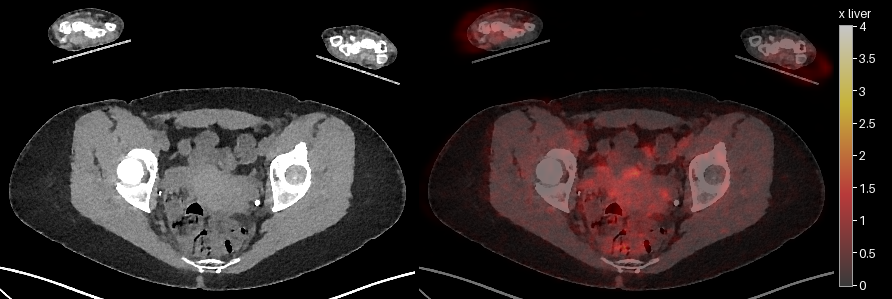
[18F]FDG PET/CT, axial slice; CT on the left, PET fused with CT on the right.
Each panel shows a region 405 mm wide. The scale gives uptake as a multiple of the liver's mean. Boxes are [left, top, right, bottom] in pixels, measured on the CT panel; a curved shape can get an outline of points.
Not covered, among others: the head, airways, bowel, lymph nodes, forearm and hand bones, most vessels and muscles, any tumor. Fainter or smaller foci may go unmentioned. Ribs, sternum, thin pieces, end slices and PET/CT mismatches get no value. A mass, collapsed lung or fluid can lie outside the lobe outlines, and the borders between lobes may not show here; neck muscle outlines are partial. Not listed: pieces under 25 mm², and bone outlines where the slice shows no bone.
Pelvic level.
Anatomy and uptake:
- Right external iliac or femoral artery: [152, 128, 159, 135]
- Left external iliac or femoral vein: [258, 138, 268, 155]
- Right external iliac or femoral vein: [157, 135, 168, 149]
- Left gluteus maximus: outline 346,182 348,201 339,217 257,263 246,261 252,247 266,233 281,222 327,201; mean uptake 0.3 times the liver's
- Right gluteus maximus: outline 74,175 87,188 126,211 170,245 182,264 175,266 161,260 81,212 72,198; mean uptake 0.3 times the liver's
- Left gluteus medius: [317, 128, 350, 201]; mean uptake 0.3 times the liver's
- Right gluteus medius: [72, 124, 102, 194]; mean uptake 0.3 times the liver's
- Left gluteus minimus: [308, 159, 325, 200]
- Right gluteus minimus: [97, 148, 116, 192]
- Left iliopsoas: [266, 120, 311, 154]; mean uptake 0.4 times the liver's
- Right iliopsoas: [118, 115, 156, 149]; mean uptake 0.4 times the liver's
- Left ilium and acetabulum: [269, 142, 310, 212]; mean uptake 0.3 times the liver's
- Right acetabulum: [117, 148, 157, 212]; mean uptake 0.3 times the liver's
- Coccyx or lowest sacrum: [184, 259, 239, 272]
- Right femur: [115, 158, 145, 183]; mean uptake 0.2 times the liver's